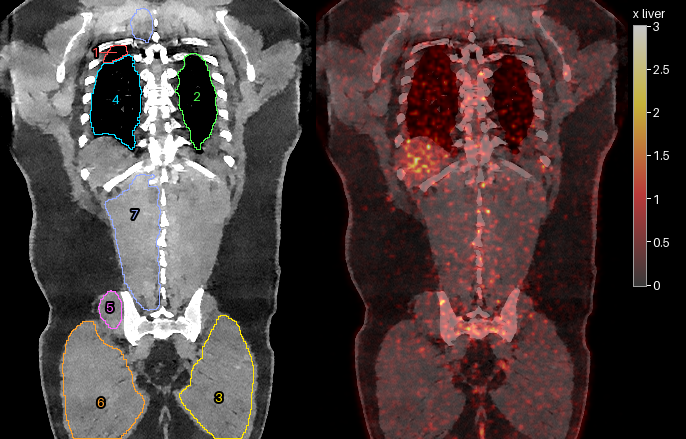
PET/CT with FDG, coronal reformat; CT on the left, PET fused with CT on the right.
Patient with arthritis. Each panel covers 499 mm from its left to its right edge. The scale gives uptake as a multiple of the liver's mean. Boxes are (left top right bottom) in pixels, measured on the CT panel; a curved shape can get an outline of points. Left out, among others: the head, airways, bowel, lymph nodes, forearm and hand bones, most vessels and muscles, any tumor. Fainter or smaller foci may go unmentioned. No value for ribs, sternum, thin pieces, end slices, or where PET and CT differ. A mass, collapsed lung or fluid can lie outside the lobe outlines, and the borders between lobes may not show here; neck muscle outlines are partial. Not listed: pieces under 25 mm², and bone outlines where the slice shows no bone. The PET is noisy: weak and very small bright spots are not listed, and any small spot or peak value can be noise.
The plane lies in the back part of the trunk.
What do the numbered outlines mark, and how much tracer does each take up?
1: upper lobe of the right lung
2: lower lobe of the left lung, about 0.4 x liver
3: left gluteus maximus, about 0.3 x liver
4: lower lobe of the right lung, about 0.5 x liver
5: right gluteus medius, about 0.3 x liver
6: right gluteus maximus, about 0.3 x liver
7: right paraspinal muscles, about 0.3 x liver
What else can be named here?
Liver: (84 143 100 183) and (107 146 126 162); here 1.1 times the whole liver's mean
Left paraspinal muscles: (167 169 226 312) and (158 6 178 42); about 0.3 x liver
Left gluteus medius: (202 295 218 313); about 0.2 x liver
Left iliac bone: (184 288 203 340); about 0.7 x liver
Right iliac bone: (121 290 137 344); about 0.7 x liver
Sacrum: (135 315 190 338) and outline 161,305 166,310 170,311 172,314 168,317 163,312 157,315 149,314 152,311 158,310 161,307; about 0.9 x liver
Left scapula: outline 222,9 225,10 223,22 242,44 249,63 254,68 254,78 252,79 248,77 247,58 243,49 237,40 229,37 224,24 216,14 216,11
Right scapula: outline 80,11 90,11 90,18 85,21 82,32 76,34 70,48 65,53 64,75 61,80 58,80 56,78 56,70 58,64 62,62 66,45 80,29 83,22 83,15
Vertebrae (parts of 16 levels): (154 19 156 24) and (152 31 159 40) and (169 38 177 44) and (135 39 165 53) and (144 53 151 63) and (160 53 170 62) and (146 71 167 87) and (147 89 168 104) and (147 105 168 119) and (165 121 169 130) and (149 124 154 132) and (165 135 177 160) and (149 138 158 163) and (173 163 182 169) and (142 165 153 170) and (160 169 167 180) and (149 180 153 183) and (161 189 165 203) and (161 210 167 224) and (157 229 165 244) and (160 250 165 264) and (161 269 165 282) and (161 288 165 297); about 0.7 x liver
Right ribs: (117 39 132 44) and (94 43 111 53) and (134 55 142 60) and (89 60 96 68) and (140 69 146 80) and (84 76 93 84) and (143 86 146 97) and (82 94 90 103) and (144 104 146 112) and (80 115 87 124) and (141 120 148 130) and (79 136 85 147) and (139 140 145 145) and outline 138,163 140,163 139,168 119,180 107,192 103,188 108,181 and (80 169 87 179)
Left ribs: (183 39 206 45) and (174 54 185 60) and (202 55 217 64) and (167 68 175 78) and (213 74 223 83) and (168 84 173 95) and (218 91 226 99) and (169 101 173 112) and (219 110 227 119) and (171 119 178 129) and (221 131 231 140) and (175 138 189 145) and (225 156 234 167) and outline 188,160 210,171 213,174 213,178 209,178 198,169 186,163